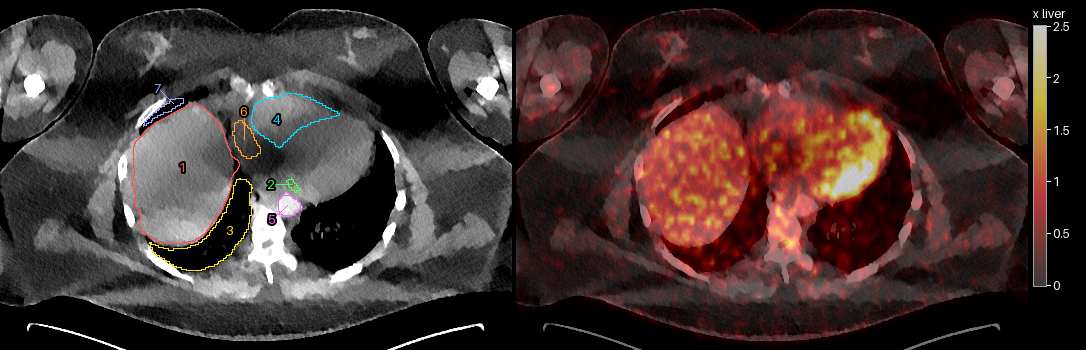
PET/CT with FDG, transverse slice; left: CT; right: fused PET/CT.
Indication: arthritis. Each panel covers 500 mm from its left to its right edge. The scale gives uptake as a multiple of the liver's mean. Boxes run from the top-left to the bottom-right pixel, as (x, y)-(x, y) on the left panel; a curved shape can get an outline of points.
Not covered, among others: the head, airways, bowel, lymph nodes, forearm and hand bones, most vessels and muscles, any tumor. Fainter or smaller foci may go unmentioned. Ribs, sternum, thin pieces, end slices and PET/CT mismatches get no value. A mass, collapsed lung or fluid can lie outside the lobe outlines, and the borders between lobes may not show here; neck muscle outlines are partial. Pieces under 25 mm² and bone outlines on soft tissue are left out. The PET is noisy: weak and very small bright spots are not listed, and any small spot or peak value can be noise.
Level of the lung bases and upper abdomen.
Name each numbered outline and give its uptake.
1: liver, here 1.0 times the whole liver's mean
2: left atrium
3: right lower lobe, mean uptake 0.4 times the liver's
4: right ventricle, mean uptake 0.7 times the liver's
5: aorta, mean uptake 0.8 times the liver's
6: right atrium, mean uptake 0.8 times the liver's
7: right middle lobe
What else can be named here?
Left lower lobe: (292, 198)-(389, 269); mean uptake 0.3 times the liver's
Left upper lobe: (339, 136)-(397, 215); mean uptake 0.2 times the liver's
Myocardium: outline (340, 114) (362, 120) (370, 130) (373, 147) (367, 167) (342, 192) (322, 198) (304, 198) (301, 191) (330, 187) (344, 180) (363, 155) (365, 137) (353, 122) (338, 122) (301, 142) (291, 151) (285, 164) (283, 145) (301, 128); mean uptake 1.6 times the liver's
Left ventricle: (286, 123)-(364, 190); mean uptake 1.5 times the liver's
Left deep back muscles: (274, 265)-(316, 292); mean uptake 0.3 times the liver's
Right deep back muscles: (204, 262)-(263, 293); mean uptake 0.2 times the liver's
Left humerus: (477, 75)-(498, 98); mean uptake 0.5 times the liver's
Right humerus: (24, 73)-(43, 95); mean uptake 0.6 times the liver's
Vertebrae (parts of two levels): (252, 209)-(284, 246) and (249, 252)-(294, 269) and (267, 271)-(272, 281); mean uptake 1.0 times the liver's
Right ribs: (138, 96)-(165, 124) and (118, 154)-(126, 178) and (124, 203)-(133, 226) and (144, 250)-(191, 281)
Left ribs: (381, 130)-(397, 161) and (395, 190)-(405, 207) and (383, 222)-(394, 243) and (331, 262)-(362, 281)